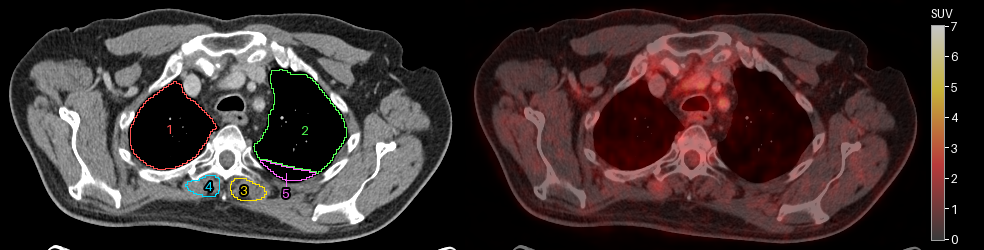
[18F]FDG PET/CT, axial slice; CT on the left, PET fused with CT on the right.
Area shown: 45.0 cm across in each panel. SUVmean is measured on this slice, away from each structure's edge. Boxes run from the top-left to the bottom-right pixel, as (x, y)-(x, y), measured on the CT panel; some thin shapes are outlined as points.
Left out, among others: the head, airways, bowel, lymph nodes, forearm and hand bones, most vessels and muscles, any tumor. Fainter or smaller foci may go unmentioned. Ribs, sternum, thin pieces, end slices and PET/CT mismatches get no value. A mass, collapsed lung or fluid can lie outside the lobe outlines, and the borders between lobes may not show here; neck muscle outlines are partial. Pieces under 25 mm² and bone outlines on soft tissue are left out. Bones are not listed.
Thoracic level.
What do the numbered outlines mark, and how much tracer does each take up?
1: right upper lobe, SUVmean about 0.9
2: left upper lobe, SUVmean about 0.6
3: left deep back muscles, SUVmean about 0.8
4: right deep back muscles, SUVmean about 1.1
5: left lower lobe